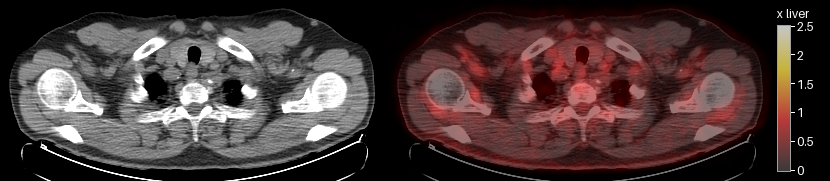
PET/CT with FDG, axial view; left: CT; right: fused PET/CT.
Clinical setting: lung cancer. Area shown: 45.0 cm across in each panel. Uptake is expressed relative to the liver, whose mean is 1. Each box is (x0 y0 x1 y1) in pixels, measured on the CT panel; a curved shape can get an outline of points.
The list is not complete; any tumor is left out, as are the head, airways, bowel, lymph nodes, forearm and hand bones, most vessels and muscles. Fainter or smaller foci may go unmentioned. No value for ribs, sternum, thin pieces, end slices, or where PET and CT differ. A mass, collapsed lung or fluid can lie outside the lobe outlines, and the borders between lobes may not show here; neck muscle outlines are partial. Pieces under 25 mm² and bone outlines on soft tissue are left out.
The slice passes through the thoracic inlet.
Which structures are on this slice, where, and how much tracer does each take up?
On this slice:
- Upper lobe of the left lung: (227 82 241 103)
- Upper lobe of the right lung: (147 75 165 98)
- Left lobe of the thyroid: (193 40 215 65)
- Right lobe of the thyroid: (171 39 192 67)
- Left paraspinal muscles: (200 119 223 142); about 0.3 x liver
- Right paraspinal muscles: (165 120 189 142); about 0.3 x liver
- Left clavicle: (219 38 252 61)
- Right clavicle: (133 38 164 61)
- Left humerus: (309 71 346 109); about 0.1 x liver
- Right humerus: (37 69 78 109); about 0.1 x liver
- Left scapula: (282 88 322 112) and (307 125 334 139); about 0.4 x liver
- Right scapula: (63 91 102 115) and (54 125 81 141); about 0.4 x liver
- Vertebrae (parts of two levels): (180 83 207 103) and (164 107 187 124) and (201 107 225 121) and (184 115 203 139); about 0.7 x liver
- Right ribs: (132 85 147 102) and (142 109 172 121)
- Left ribs: (241 86 255 98) and (220 108 251 117)